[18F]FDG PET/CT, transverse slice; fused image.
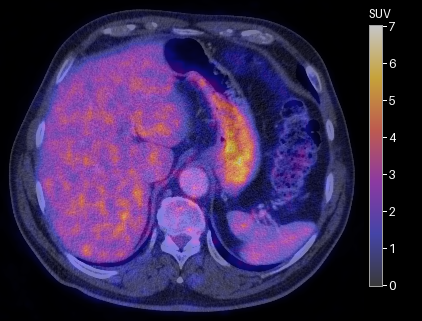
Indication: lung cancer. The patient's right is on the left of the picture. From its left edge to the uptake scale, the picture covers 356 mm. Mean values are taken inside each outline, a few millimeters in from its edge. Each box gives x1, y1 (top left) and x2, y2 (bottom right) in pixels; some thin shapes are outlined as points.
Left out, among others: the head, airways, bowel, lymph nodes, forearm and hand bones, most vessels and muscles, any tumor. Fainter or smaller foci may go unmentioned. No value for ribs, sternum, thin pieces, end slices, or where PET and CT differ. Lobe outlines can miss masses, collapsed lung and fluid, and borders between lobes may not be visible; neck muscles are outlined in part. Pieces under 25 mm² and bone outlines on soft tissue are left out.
Lower chest and upper abdomen.
The liver is at x1=39 y1=40 x2=194 y2=261, mean SUV 2.9. Lower lobe of the left lung: outline 209,222 218,243 238,261 253,267 272,266 252,270 235,266 227,261 213,243. Lower lobe of the right lung: x1=118 y1=257 x2=131 y2=263. Upper lobe of the left lung at x1=298 y1=67 x2=315 y2=95. Spleen, x1=226 y1=211 x2=314 y2=264, mean SUV 2.4, below the liver. Stomach with its contents x1=164 y1=37 x2=260 y2=196: mean SUV 2.9; within 1 cm of its outline or inside it: SUV up to 6.5 here. Aorta x1=179 y1=168 x2=208 y2=196: mean SUV 2.5, similar to the liver. The IVC is at x1=142 y1=164 x2=165 y2=181, mean SUV 2.6, similar to the liver. Portal or splenic vein at x1=258 y1=210 x2=272 y2=220. The left paraspinal muscles are at x1=187 y1=256 x2=241 y2=293, mean SUV 0.7. Right paraspinal muscles x1=124 y1=256 x2=175 y2=290: mean SUV 0.8. Vertebrae (parts of two levels), x1=158 y1=197 x2=205 y2=249 and x1=162 y1=237 x2=177 y2=249 and outline 161,245 171,247 179,253 195,247 198,247 198,250 192,253 181,267 171,253 164,252 161,249, mean SUV 2.3. Right ribs: x1=56 y1=59 x2=71 y2=83 and x1=36 y1=122 x2=44 y2=146 and x1=36 y1=182 x2=44 y2=212 and x1=150 y1=233 x2=155 y2=247 and outline 67,254 96,270 117,272 109,277 95,277 75,266. Left ribs: x1=309 y1=74 x2=320 y2=92 and x1=326 y1=121 x2=332 y2=140 and x1=326 y1=174 x2=332 y2=203 and x1=207 y1=233 x2=227 y2=265 and x1=261 y1=236 x2=314 y2=277.